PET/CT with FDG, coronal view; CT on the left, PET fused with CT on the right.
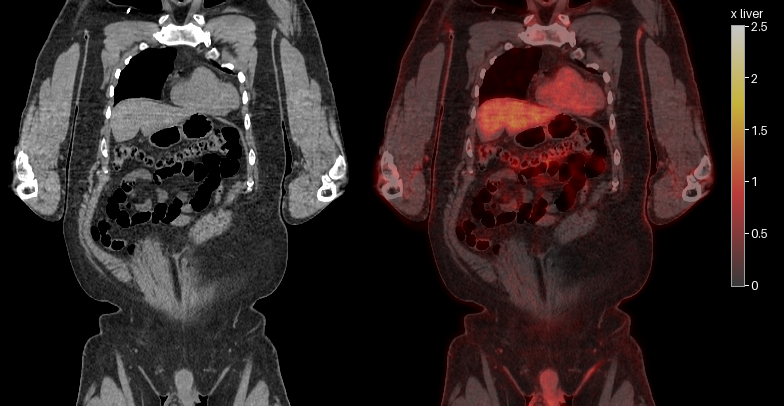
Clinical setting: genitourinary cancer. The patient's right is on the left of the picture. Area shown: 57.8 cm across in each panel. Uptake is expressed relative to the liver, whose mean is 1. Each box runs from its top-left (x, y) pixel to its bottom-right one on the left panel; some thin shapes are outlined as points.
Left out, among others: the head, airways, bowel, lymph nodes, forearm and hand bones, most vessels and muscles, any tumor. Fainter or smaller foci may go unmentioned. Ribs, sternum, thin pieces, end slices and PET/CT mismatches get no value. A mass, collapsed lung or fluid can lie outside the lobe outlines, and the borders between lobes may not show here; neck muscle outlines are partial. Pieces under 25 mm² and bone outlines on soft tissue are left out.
The plane lies in the front part of the trunk.
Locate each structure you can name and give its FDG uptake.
The liver is at (111, 101) to (191, 141), here 1.0 times the whole liver's mean. Right middle lobe, (115, 69) to (171, 105), mean uptake 0.2 times the liver's. The right upper lobe is at (127, 50) to (175, 69), mean uptake 0.2 times the liver's. The stomach is at (147, 114) to (212, 150), mean uptake 0.3 times the liver's. Myocardium (218, 86) to (238, 109): mean uptake 0.6 times the liver's. The right ventricle is at (171, 67) to (226, 115), mean uptake 0.7 times the liver's. Left clavicle at (194, 15) to (203, 24). Right clavicle: (160, 16) to (166, 22). The left humerus is at (328, 155) to (345, 179), mean uptake 0.2 times the liver's. Right humerus, (16, 151) to (33, 181), mean uptake 0.3 times the liver's. The sternum is at (162, 23) to (203, 46). Right ribs at (139, 44) to (147, 49) and (126, 56) to (131, 63) and (115, 69) to (120, 78) and (109, 86) to (114, 96) and (106, 107) to (109, 118) and (102, 139) to (106, 156). Left ribs at (209, 48) to (218, 58) and (222, 63) to (232, 69) and (239, 73) to (244, 81) and (243, 92) to (247, 103) and (245, 114) to (249, 129) and (249, 151) to (254, 163).